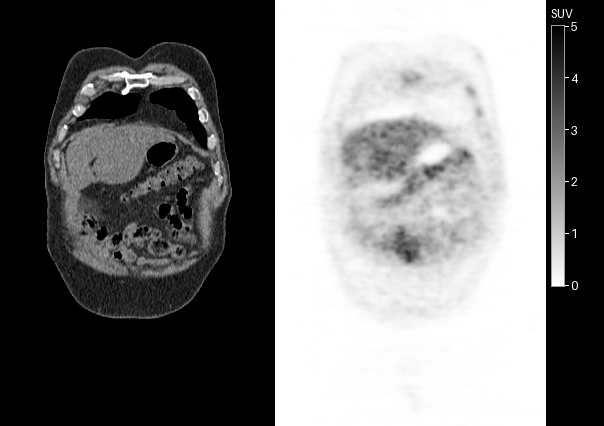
FDG PET/CT, coronal view; left: CT; right: PET, darker meaning more uptake.
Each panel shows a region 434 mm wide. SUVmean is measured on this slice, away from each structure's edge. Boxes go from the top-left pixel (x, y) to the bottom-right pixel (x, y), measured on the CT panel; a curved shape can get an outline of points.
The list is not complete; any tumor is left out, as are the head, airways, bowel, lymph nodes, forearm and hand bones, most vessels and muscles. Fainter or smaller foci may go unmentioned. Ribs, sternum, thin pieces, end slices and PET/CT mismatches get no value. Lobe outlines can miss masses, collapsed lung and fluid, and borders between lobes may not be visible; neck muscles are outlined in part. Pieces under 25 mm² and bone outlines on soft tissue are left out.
The plane lies in the front part of the trunk.
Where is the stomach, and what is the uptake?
At (145, 143) to (177, 166); SUVmean about 0.3, well below the liver.
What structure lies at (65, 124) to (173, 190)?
Liver, SUVmean about 2.2.
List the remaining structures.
Left ribs: (195, 90) to (199, 97) and (201, 109) to (207, 121)
Sternum: (125, 73) to (150, 93)
Right middle lobe: (79, 94) to (138, 119); SUVmean about 0.2, well below the liver
Left upper lobe: outline (174, 88) (181, 90) (191, 99) (196, 109) (197, 121) (204, 131) (205, 145) (198, 142) (192, 129) (187, 127) (186, 122) (182, 121) (173, 108) (154, 102) (150, 98) (160, 90) (173, 90); SUVmean about 0.2, well below the liver
There is also increased uptake at (131, 251) to (134, 254) (peak SUV 4.2 in this picture), outside the named organs.